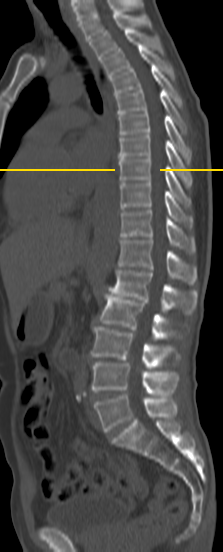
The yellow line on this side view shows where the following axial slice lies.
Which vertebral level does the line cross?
The line crosses the T9 vertebral body.
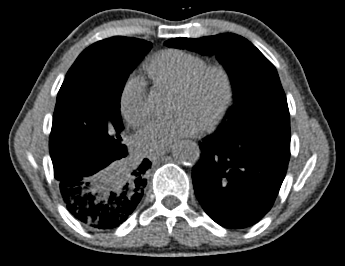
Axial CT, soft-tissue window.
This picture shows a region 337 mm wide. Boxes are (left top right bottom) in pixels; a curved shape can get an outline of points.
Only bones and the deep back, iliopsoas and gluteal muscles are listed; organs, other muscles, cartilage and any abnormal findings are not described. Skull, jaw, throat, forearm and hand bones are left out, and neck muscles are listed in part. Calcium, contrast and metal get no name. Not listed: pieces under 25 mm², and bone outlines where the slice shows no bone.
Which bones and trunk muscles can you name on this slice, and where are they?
On this slice:
Part of T8: (166 218 176 230)
T9 vertebra: (140 164 199 226)
Left 4th rib: (255 44 279 67)
Left 5th rib: (288 94 294 115)
Left 6th rib: (291 136 297 157)
Left 7th rib: (280 176 291 203)
Left 8th rib: (243 219 270 237)
Left 9th rib: (199 213 224 235)
Right 5th rib: (51 74 62 95)
Right 6th rib: (44 114 51 133)
Right 7th rib: (44 156 53 183)
Right 8th rib: (58 207 90 237)
Right 9th rib: (117 214 138 236)
Sternum: (158 24 193 37)
Left scapula: (294 155 315 189)
Right scapula: (28 154 35 166)
Left deep back muscles: (175 221 213 243)
Right deep back muscles: (129 219 165 241)